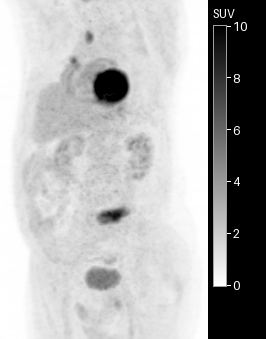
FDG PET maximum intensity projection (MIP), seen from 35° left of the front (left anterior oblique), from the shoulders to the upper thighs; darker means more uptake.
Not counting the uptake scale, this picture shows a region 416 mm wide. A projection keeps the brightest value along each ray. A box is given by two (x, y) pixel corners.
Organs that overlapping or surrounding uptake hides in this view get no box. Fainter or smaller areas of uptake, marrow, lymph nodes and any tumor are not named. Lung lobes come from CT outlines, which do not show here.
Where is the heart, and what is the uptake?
At (58, 56)-(131, 110); peak above the display maximum of SUV 10.
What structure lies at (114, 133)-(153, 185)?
Left kidney, SUV up to 4.6 here.
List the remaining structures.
Bladder: (83, 266)-(122, 293); SUV up to 5.9 here
Right kidney: (45, 131)-(87, 182); SUV up to 4.0 here
An area of increased uptake lies over the spine, covering (96, 206)-(129, 225); SUV up to 9.6 here. There is a focus of increased uptake in the chest, near the midline (SUV up to 6.3 here), at (83, 29)-(94, 45). Focal uptake in the chest, right of the midline, at (68, 55)-(79, 70): SUV up to 6.1 here.